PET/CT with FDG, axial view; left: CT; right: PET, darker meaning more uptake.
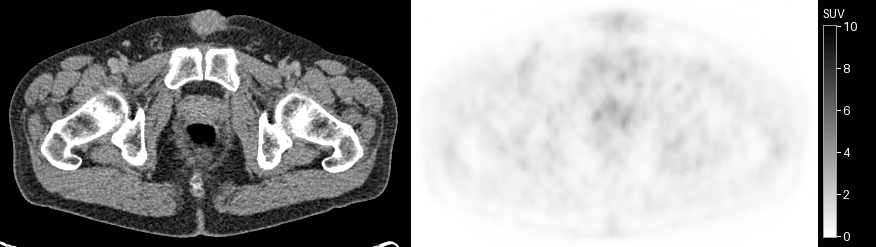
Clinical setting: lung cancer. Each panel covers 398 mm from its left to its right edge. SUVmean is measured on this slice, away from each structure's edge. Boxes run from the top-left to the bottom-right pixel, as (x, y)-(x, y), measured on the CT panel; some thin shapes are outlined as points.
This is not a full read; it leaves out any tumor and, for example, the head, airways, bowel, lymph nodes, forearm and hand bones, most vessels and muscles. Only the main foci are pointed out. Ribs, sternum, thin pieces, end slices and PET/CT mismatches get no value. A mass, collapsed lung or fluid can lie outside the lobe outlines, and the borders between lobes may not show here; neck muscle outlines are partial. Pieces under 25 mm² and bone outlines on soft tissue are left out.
Pelvis.
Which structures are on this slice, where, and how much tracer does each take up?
Outlined structures:
- Left femoral artery: (292, 62)-(299, 70)
- Right femoral artery: (107, 59)-(116, 67)
- Left femoral vein: (280, 63)-(288, 72)
- Right femoral vein: (118, 60)-(127, 69)
- Left gluteus maximus: (218, 173)-(360, 213); SUVmean 0.6
- Right gluteus maximus: (43, 170)-(176, 215); SUVmean 0.6
- Left iliopsoas: (301, 70)-(334, 109); SUVmean 1.0
- Right iliopsoas: (75, 67)-(106, 93); SUVmean 1.1
- Left acetabulum and ischium: (257, 113)-(291, 169); SUVmean 1.2
- Left pubic bone: (204, 48)-(239, 90); SUVmean 1.7
- Right acetabulum and ischium: (112, 108)-(147, 166); SUVmean 0.9
- Right pubic bone: (164, 48)-(200, 89); SUVmean 1.8
- Coccyx or lowest sacrum: (192, 180)-(200, 195)
- Left femur: (275, 91)-(362, 171); SUVmean 0.5
- Right femur: (41, 89)-(128, 169); SUVmean 0.6